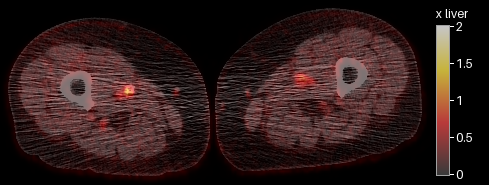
PET/CT with FDG, transverse slice; PET fused with CT.
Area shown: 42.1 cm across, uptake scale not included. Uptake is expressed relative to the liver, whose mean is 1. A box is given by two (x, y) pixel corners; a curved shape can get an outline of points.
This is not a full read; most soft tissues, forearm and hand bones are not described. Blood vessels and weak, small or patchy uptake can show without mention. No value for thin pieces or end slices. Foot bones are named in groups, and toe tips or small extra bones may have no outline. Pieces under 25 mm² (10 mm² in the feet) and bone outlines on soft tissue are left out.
The slice passes through the thighs.
Outlined structures:
- Left femur: (335, 57)-(367, 96); mean uptake 0.1 times the liver's
- Right femur: (60, 70)-(93, 110); mean uptake 0.1 times the liver's